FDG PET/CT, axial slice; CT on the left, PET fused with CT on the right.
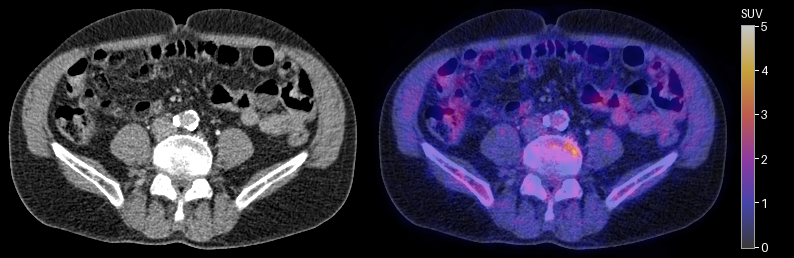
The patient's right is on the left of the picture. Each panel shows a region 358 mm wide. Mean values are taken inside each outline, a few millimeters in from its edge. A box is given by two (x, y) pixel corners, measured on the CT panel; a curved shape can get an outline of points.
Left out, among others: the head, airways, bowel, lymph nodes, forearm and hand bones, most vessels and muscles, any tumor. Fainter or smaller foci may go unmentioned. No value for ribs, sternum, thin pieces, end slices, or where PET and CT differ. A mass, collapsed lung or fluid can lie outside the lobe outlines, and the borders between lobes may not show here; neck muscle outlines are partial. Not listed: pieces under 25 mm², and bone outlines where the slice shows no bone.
Level of the iliac crests.
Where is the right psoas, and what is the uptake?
At (112, 124)-(149, 165); SUVmean about 1.0.
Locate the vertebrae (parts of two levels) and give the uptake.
At (153, 135)-(211, 172) and (150, 173)-(169, 192) and (193, 179)-(211, 197) and (156, 184)-(175, 198) and (186, 186)-(203, 200) and (175, 201)-(183, 218); SUVmean about 2.1.
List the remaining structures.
Left ilium: outline (301, 152) (306, 152) (305, 160) (294, 171) (270, 183) (251, 202) (238, 209) (236, 198) (246, 187); SUVmean about 1.4
Aorta: (181, 110)-(197, 126)
Inferior vena cava: (153, 118)-(172, 134)
Right ilium: outline (53, 141) (79, 161) (119, 184) (123, 198) (119, 208) (91, 180) (55, 154); SUVmean about 1.6
Right iliacus: (87, 159)-(105, 172)
Left deep back muscles: (187, 198)-(234, 237); SUVmean about 1.0
Right deep back muscles: (124, 193)-(172, 235); SUVmean about 1.0
Left psoas: (218, 129)-(251, 166); SUVmean about 1.2
Right gluteus medius: outline (58, 162) (63, 162) (88, 179) (97, 187) (100, 195) (95, 197) (70, 185) (59, 174) (56, 168); SUVmean about 1.0